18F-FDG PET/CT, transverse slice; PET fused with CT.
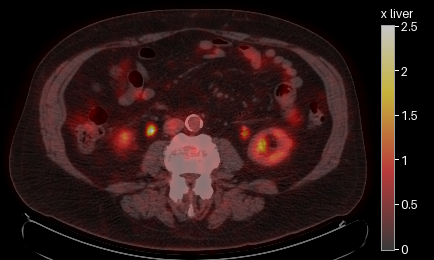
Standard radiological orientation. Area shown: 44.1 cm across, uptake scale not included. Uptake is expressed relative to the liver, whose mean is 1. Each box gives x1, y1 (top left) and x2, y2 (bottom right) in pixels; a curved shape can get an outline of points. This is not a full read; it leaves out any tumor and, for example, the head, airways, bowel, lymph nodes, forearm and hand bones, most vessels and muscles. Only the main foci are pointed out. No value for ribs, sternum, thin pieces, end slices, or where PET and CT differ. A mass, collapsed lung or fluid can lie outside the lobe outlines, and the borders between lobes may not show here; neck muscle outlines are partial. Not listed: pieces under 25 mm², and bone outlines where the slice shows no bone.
Abdominal level.
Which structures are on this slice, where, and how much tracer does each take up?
Outlined structures:
- Left kidney: x1=248 y1=127 x2=290 y2=164; mean uptake 0.9 times the liver's
- Right kidney: x1=119 y1=132 x2=132 y2=144
- Aorta: x1=185 y1=114 x2=202 y2=130; mean uptake 0.6 times the liver's
- Inferior vena cava: x1=163 y1=118 x2=183 y2=133; mean uptake 0.8 times the liver's
- Left deep back muscles: x1=197 y1=189 x2=259 y2=225; mean uptake 0.3 times the liver's
- Right deep back muscles: x1=124 y1=191 x2=185 y2=223; mean uptake 0.2 times the liver's
- Left psoas: x1=218 y1=140 x2=240 y2=176; mean uptake 0.2 times the liver's
- Right psoas: x1=143 y1=142 x2=162 y2=176; mean uptake 0.2 times the liver's
- Vertebrae (parts of two levels): x1=165 y1=137 x2=217 y2=199 and x1=176 y1=183 x2=186 y2=198 and x1=194 y1=184 x2=206 y2=198 and x1=188 y1=206 x2=192 y2=214
There is also increased uptake at x1=148 y1=127 x2=153 y2=133 (peak above 2.5 times the liver's mean, the top of the scale).